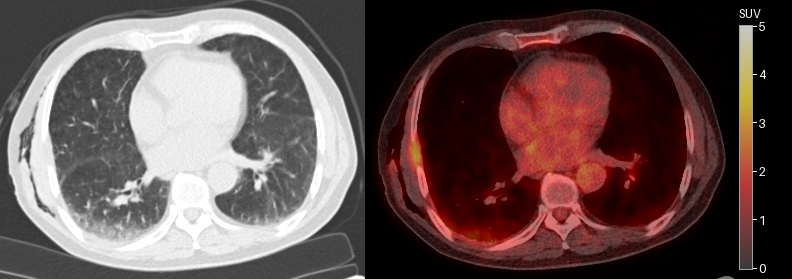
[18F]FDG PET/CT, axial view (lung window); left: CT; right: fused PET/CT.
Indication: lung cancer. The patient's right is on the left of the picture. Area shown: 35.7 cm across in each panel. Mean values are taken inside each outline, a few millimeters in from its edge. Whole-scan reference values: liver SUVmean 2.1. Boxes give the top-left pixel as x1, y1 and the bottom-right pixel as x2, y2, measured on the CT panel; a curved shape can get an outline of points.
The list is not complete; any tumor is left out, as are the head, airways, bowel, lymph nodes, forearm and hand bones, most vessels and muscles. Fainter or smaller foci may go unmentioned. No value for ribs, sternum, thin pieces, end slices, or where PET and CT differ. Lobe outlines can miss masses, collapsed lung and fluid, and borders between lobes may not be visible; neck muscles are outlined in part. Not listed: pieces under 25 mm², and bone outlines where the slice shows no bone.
Chest.
Structures:
Left lower lobe: x1=214 y1=117 x2=317 y2=225; SUVmean about 0.7, well below the liver
Right lower lobe: x1=59 y1=153 x2=169 y2=237; SUVmean about 0.8, well below the liver
Right middle lobe: x1=48 y1=49 x2=146 y2=180; SUVmean about 0.4, well below the liver
Left upper lobe: x1=199 y1=33 x2=314 y2=142; SUVmean about 0.4, well below the liver
Myocardium: outline 211,63 233,64 244,78 243,108 229,125 219,122 233,97 233,83 224,72 218,72 209,81 200,99 185,99 196,78; SUVmean about 1.1, below the liver
Left atrium: x1=153 y1=118 x2=221 y2=169; SUVmean about 1.9, similar to the liver
Right atrium: x1=127 y1=93 x2=164 y2=142; SUVmean about 1.7, below the liver
Left ventricle: x1=185 y1=73 x2=232 y2=122; SUVmean about 1.6, below the liver
Right ventricle: x1=151 y1=55 x2=210 y2=100; SUVmean about 1.4, below the liver
Aorta: x1=207 y1=163 x2=237 y2=192 and x1=165 y1=109 x2=181 y2=125; SUVmean about 1.9, similar to the liver
Left deep back muscles: x1=201 y1=227 x2=244 y2=249; SUVmean about 0.9
Right deep back muscles: x1=153 y1=230 x2=190 y2=251; SUVmean about 0.8
Sternum: x1=147 y1=29 x2=191 y2=47
Vertebrae (parts of three levels): x1=182 y1=175 x2=203 y2=183 and x1=176 y1=215 x2=187 y2=222 and x1=198 y1=215 x2=207 y2=222 and x1=178 y1=220 x2=210 y2=239 and x1=193 y1=243 x2=198 y2=248
Right ribs: outline 54,78 49,116 47,117 46,136 42,140 42,117 44,116 45,100 47,99 51,81 and x1=48 y1=169 x2=58 y2=197 and outline 171,207 175,217 163,235 146,245 122,249 143,240 159,228 168,218 and x1=61 y1=210 x2=84 y2=240
Left ribs: x1=247 y1=26 x2=278 y2=45 and x1=316 y1=113 x2=323 y2=152 and x1=310 y1=166 x2=321 y2=197 and x1=208 y1=207 x2=238 y2=229 and x1=276 y1=212 x2=303 y2=234
Focal uptake in the chest, right of the midline, next to the right middle lobe, at x1=44 y1=145 x2=49 y2=160: peak SUV 3.2 in this picture.